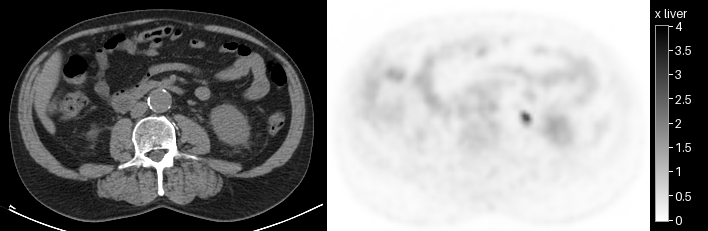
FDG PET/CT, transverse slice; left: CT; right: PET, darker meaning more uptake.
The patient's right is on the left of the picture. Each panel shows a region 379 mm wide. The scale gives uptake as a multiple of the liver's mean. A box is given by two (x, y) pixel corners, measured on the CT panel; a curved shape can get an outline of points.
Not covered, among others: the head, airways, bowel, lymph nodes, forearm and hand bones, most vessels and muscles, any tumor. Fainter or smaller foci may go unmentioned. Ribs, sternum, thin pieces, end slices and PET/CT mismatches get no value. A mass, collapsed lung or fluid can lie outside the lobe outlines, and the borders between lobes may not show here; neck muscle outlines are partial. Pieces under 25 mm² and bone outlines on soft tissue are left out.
Abdominal level.
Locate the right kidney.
At (87, 130)-(96, 136).
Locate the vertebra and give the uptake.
Outline (149, 117) (162, 117) (172, 125) (175, 149) (180, 154) (173, 156) (171, 163) (161, 171) (161, 195) (157, 169) (153, 165) (132, 164) (119, 168) (135, 156) (133, 131) (138, 122); mean uptake 0.7 times the liver's.
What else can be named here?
Aorta: (147, 89)-(170, 111); mean uptake 0.8 times the liver's
Right deep back muscles: (99, 171)-(155, 203); mean uptake 0.3 times the liver's
Inferior vena cava: (130, 102)-(147, 117)
Left psoas: (177, 117)-(208, 154); mean uptake 0.3 times the liver's
Left kidney: (210, 104)-(249, 144); mean uptake 1.0 times the liver's
Left deep back muscles: (165, 163)-(218, 202); mean uptake 0.3 times the liver's
Right psoas: (110, 119)-(130, 159); mean uptake 0.3 times the liver's
Liver: (33, 52)-(62, 134); here 0.8 times the whole liver's mean
There is increased uptake at (196, 114)-(202, 121) (peak uptake 2.8 times the liver's mean).